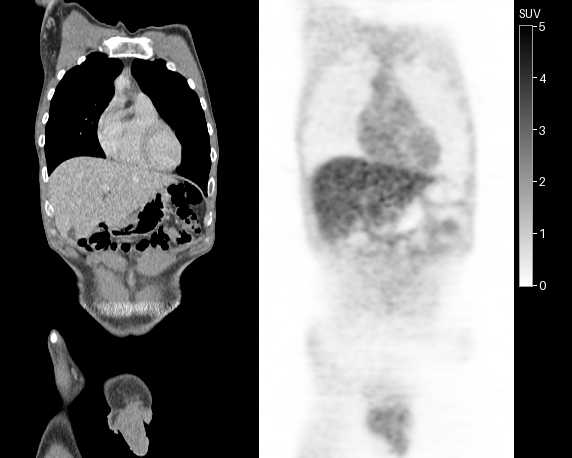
18F-FDG PET/CT, coronal view; left: CT; right: PET, darker meaning more uptake.
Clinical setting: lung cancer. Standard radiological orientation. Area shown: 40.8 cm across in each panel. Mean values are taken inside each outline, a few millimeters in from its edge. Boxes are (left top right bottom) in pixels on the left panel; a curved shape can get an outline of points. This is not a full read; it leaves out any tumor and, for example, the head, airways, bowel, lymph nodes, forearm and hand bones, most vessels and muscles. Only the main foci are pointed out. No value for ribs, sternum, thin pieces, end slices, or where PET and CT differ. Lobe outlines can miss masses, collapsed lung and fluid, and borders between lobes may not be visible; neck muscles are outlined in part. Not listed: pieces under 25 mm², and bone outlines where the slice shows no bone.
The plane lies in the front part of the trunk.
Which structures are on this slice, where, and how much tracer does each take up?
Anatomy and uptake:
Gallbladder: (67 229 75 239)
Liver: (48 158 173 237); SUVmean 2.9
Left lower lobe: (184 171 208 192)
Right lower lobe: outline 66,152 94,152 101,157 94,157 93,155 66,157 59,160 48,174 47,163
Right middle lobe: (45 96 107 162); SUVmean 0.4
Left upper lobe: (132 58 209 174); SUVmean 0.4
Right upper lobe: (54 53 121 102); SUVmean 0.5
Stomach: outline 174,180 175,185 171,185 168,188 168,192 171,195 167,203 168,215 160,221 156,228 153,228 151,232 137,234 136,236 116,237 111,234 111,227 122,225 128,218 137,214 157,190; SUVmean 0.9
Myocardium: outline 155,122 168,124 181,141 183,148 182,159 175,168 170,170 163,170 153,166 142,153 142,135 146,128; SUVmean 1.4
Right atrium: (96 99 121 153); SUVmean 1.7
Left ventricle: (152 130 177 166); SUVmean 1.8
Right ventricle: (113 99 159 166); SUVmean 1.8
Aorta: (114 73 128 97)
Portal and splenic vein: (102 184 108 192)
Pulmonary artery: (136 92 150 100)
Right ilium: (49 332 55 342)
Sternum: (109 38 150 57)
Right ribs: (78 56 84 63) and (57 69 63 78) and (47 88 53 98) and (43 113 47 123) and (39 135 44 145) and (42 167 46 179) and (45 201 52 213)
Left ribs: (167 62 175 70) and (188 79 193 87) and (200 98 206 108) and (207 124 211 134) and (210 148 215 160) and (207 176 213 192)